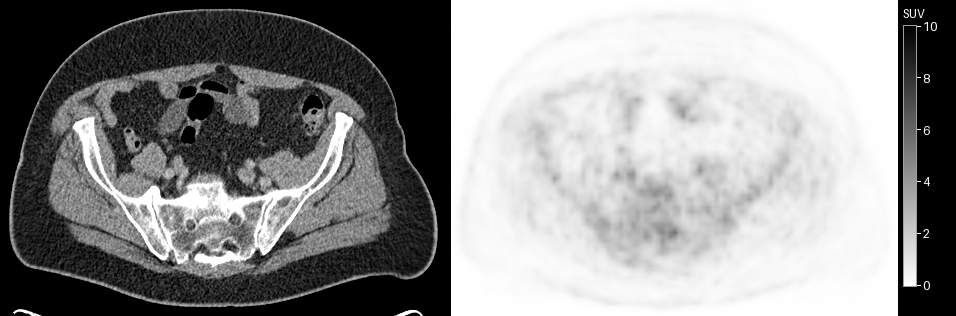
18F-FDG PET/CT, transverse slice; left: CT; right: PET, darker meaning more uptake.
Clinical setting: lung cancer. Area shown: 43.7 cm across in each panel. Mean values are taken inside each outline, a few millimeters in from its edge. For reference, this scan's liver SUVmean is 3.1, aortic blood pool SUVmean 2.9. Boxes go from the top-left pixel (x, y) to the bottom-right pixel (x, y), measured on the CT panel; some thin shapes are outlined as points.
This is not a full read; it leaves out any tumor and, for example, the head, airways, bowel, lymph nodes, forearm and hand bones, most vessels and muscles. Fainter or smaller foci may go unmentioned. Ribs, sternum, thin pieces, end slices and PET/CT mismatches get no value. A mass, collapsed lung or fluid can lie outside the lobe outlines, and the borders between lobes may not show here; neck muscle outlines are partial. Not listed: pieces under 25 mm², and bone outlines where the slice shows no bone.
Pelvic level.
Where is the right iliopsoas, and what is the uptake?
At (99, 138) to (164, 194); SUVmean 1.3.
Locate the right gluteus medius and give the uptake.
At (48, 158) to (137, 238); SUVmean 0.9.
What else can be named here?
Sacrum: (153, 181) to (267, 266); SUVmean 2.7
Right gluteus minimus: outline (75, 139) (80, 145) (84, 164) (109, 198) (91, 189) (79, 177) (73, 157); SUVmean 1.2
Left iliopsoas: (261, 122) to (335, 187); SUVmean 1.2
Right ilium: outline (88, 116) (94, 118) (98, 152) (110, 181) (135, 198) (151, 188) (155, 220) (169, 245) (166, 258) (159, 258) (152, 252) (122, 205) (88, 169) (81, 139) (73, 127); SUVmean 2.3
Left gluteus maximus: outline (370, 216) (378, 216) (384, 221) (383, 229) (374, 237) (304, 255) (271, 271) (262, 269) (268, 259) (302, 239); SUVmean 0.7
Left gluteus minimus: outline (350, 133) (354, 138) (354, 152) (348, 172) (323, 197) (310, 201) (313, 193) (338, 169); SUVmean 1.2
Right gluteus maximus: outline (70, 225) (124, 242) (157, 261) (163, 269) (148, 269) (76, 240) (68, 234); SUVmean 0.6
Left iliac artery: (261, 178) to (271, 186)
Right iliac vein: (175, 164) to (180, 174)
Left iliac vein: (239, 168) to (255, 183)
Left gluteus medius: outline (359, 138) (366, 139) (374, 153) (381, 185) (380, 201) (368, 209) (304, 232) (293, 230) (293, 222) (299, 216) (323, 201) (352, 174); SUVmean 1.0
Right iliac artery: (164, 168) to (172, 178)
Left ilium: outline (336, 113) (344, 113) (352, 119) (351, 126) (344, 133) (337, 169) (301, 204) (271, 249) (262, 254) (258, 239) (268, 195) (276, 190) (300, 187) (315, 174) (335, 140); SUVmean 2.4
Left deep back muscles: (227, 265) to (241, 272)
Right deep back muscles: (182, 261) to (209, 275); SUVmean 1.6